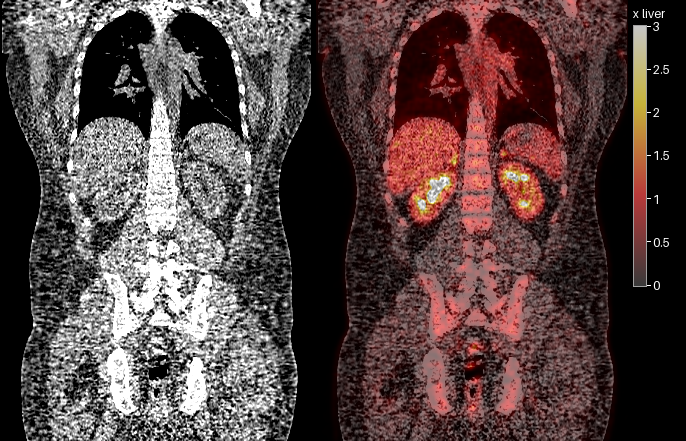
FDG PET/CT, coronal reformat; left: CT; right: fused PET/CT.
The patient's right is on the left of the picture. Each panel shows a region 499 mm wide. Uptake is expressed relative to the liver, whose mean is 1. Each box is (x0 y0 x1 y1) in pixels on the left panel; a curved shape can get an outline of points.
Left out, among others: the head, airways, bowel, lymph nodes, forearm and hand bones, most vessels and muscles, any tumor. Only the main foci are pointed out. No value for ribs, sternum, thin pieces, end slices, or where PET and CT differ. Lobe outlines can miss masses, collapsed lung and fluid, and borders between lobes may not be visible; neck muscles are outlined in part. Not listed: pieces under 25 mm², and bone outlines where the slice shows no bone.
The plane lies in the back part of the trunk.
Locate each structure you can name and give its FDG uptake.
[{"structure": "left adrenal gland", "location": "(184 151 189 157)"}, {"structure": "right adrenal gland", "location": "(131 158 139 167)"}, {"structure": "left kidney", "location": "(182 163 228 220)", "uptake": "mean uptake 1.6 times the liver's"}, {"structure": "right kidney", "location": "(93 173 140 223)", "uptake": "mean uptake 2.6 times the liver's"}, {"structure": "liver", "location": "(70 119 141 198)", "uptake": "here 1.1 times the whole liver's mean"}, {"structure": "left lower lobe", "location": "(180 75 242 140)", "uptake": "mean uptake 0.3 times the liver's"}, {"structure": "right lower lobe", "location": "(77 62 151 140)", "uptake": "mean uptake 0.4 times the liver's"}, {"structure": "right middle lobe", "location": "(82 72 109 80)"}, {"structure": "left upper lobe", "location": "(171 15 234 77)", "uptake": "mean uptake 0.3 times the liver's"}, {"structure": "right upper lobe", "location": "(83 13 150 74)", "uptake": "mean uptake 0.3 times the liver's"}, {"structure": "spleen", "location": "(190 125 247 182)", "uptake": "mean uptake 0.8 times the liver's"}, {"structure": "stomach", "location": "(189 132 193 140)"}, {"structure": "aorta", "location": "(168 41 182 131)", "uptake": "mean uptake 0.9 times the liver's"}, {"structure": "pulmonary artery", "location": "(183 56 191 61) and (194 66 198 74)"}, {"structure": "left gluteus maximus", "location": "(218 318 274 440)", "uptake": "mean uptake 0.2 times the liver's"}, {"structure": "right gluteus maximus", "location": "(52 314 88 440)", "uptake": "mean uptake 0.2 times the liver's"}, {"structure": "left gluteus medius", "location": "(208 281 241 349)", "uptake": "mean uptake 0.2 times the liver's"}, {"structure": "right gluteus medius", "location": "(79 278 111 333)", "uptake": "mean uptake 0.2 times the liver's"}, {"structure": "left psoas", "location": "(177 196 195 244)", "uptake": "mean uptake 0.2 times the liver's"}, {"structure": "right psoas", "location": "(122 198 144 255)", "uptake": "mean uptake 0.2 times the liver's"}, {"structure": "left hip bone", "location": "(180 357 204 414)", "uptake": "mean uptake 0.6 times the liver's"}, {"structure": "left ilium", "location": "(190 275 211 337)", "uptake": "mean uptake 0.8 times the liver's"}, {"structure": "right hip bone", "location": "(103 274 134 414)", "uptake": "mean uptake 0.7 times the liver's"}, {"structure": "sacrum", "location": "(149 294 190 333) and (129 293 153 330)", "uptake": "mean uptake 0.7 times the liver's"}, {"structure": "left scapula", "location": "(241 0 259 17)", "uptake": "mean uptake 0.6 times the liver's"}, {"structure": "right scapula", "location": "(60 0 74 8)", "uptake": "mean uptake 0.5 times the liver's"}, {"structure": "vertebrae (parts of 14 levels)", "location": "(151 0 166 2) and (150 3 170 17) and (154 18 165 30) and (157 101 162 104) and (152 105 167 119) and (150 123 168 137) and (149 139 171 153) and (148 157 173 172) and (145 174 176 191) and (145 196 175 213) and (146 217 175 233) and (147 240 156 254) and (166 240 178 254) and outline 150,258 154,259 156,266 161,271 164,267 167,267 169,259 173,259 180,267 183,264 190,264 191,266 184,270 172,270 170,285 161,272 156,278 156,283 152,286 150,271 141,272 138,267 134,266 134,264 144,265 and (143 278 149 288) and (165 278 179 299) and (147 287 158 298)", "uptake": "mean uptake 0.9 times the liver's"}, {"structure": "right ribs", "location": "(141 6 147 9) and (112 10 123 17) and (94 23 102 30) and (83 38 90 44) and (77 53 83 61) and (75 69 79 77) and (74 85 79 94) and (73 105 78 116) and (70 130 76 143) and (68 160 71 172) and (69 193 74 203) and (83 218 88 225)"}, {"structure": "left ribs", "location": "(173 3 181 8) and (190 6 203 12) and (212 21 220 25) and (226 37 231 43) and (232 51 237 59) and (235 66 240 75) and (239 84 243 94) and (239 103 243 113) and (242 123 246 134) and (246 151 249 163) and (246 185 249 195) and (236 214 240 220)"}]
On PET there is increased uptake at (188 171 212 182) and (203 201 212 206), in or next to the left kidney (highest among them: peak over 3 x liver, where the scale ends). On PET there is increased uptake at (99 196 109 211) and (110 176 134 203), in or next to the right kidney (highest among them: peak over 3 x liver, where the scale ends).